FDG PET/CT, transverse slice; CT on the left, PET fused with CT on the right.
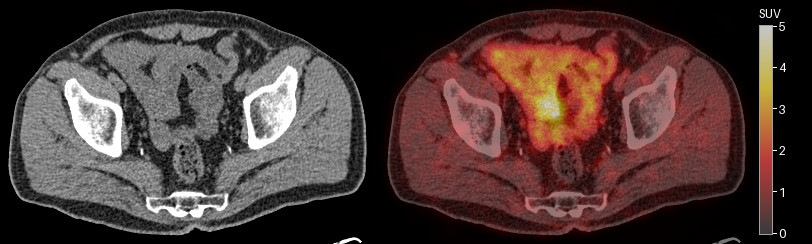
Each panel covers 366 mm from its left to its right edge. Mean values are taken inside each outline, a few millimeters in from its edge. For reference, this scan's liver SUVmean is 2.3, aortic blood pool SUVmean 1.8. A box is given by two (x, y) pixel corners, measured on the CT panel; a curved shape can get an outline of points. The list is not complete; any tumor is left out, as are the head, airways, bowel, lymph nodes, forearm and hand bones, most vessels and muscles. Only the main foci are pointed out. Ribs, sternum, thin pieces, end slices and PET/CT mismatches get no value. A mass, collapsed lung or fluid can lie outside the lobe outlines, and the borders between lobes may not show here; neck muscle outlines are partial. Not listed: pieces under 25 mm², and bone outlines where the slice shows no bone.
Pelvic level.
Structures:
Left external iliac artery: (243, 68)-(250, 77)
Right external iliac artery: (107, 73)-(117, 81)
Left external iliac vein: (234, 74)-(245, 90)
Right external iliac vein: (115, 79)-(125, 92)
Left gluteus maximus: outline (344, 139) (347, 153) (339, 177) (292, 184) (264, 195) (242, 209) (231, 206) (241, 185) (266, 168); SUVmean 0.7
Right gluteus maximus: (27, 159)-(146, 215); SUVmean 0.7
Left gluteus medius: (280, 70)-(347, 153); SUVmean 0.9
Right gluteus medius: (21, 96)-(69, 166); SUVmean 0.8
Left gluteus minimus: outline (309, 70) (316, 71) (319, 103) (296, 137) (281, 143) (300, 106); SUVmean 0.9
Right gluteus minimus: outline (46, 87) (56, 91) (69, 126) (91, 150) (64, 140) (47, 123) (44, 117); SUVmean 0.8
Left iliopsoas: (246, 48)-(303, 89); SUVmean 0.8
Right iliopsoas: (57, 64)-(116, 100); SUVmean 0.9
Left ilium and acetabulum: (243, 67)-(297, 149); SUVmean 0.6
Right ilium: (64, 79)-(122, 157); SUVmean 0.7
Sacrum: (146, 191)-(226, 217); SUVmean 0.6
There is also increased uptake at (160, 90)-(180, 119) (peak SUV 4.9 in this picture).